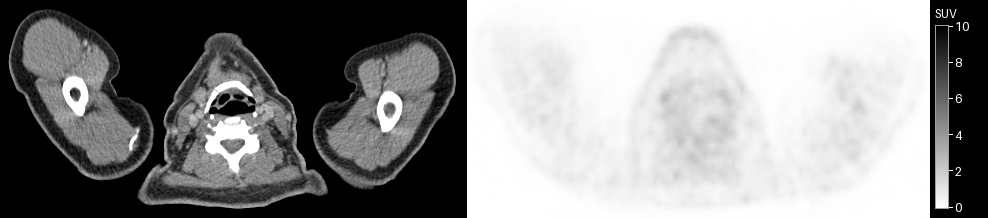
FDG PET/CT, transverse slice; left: CT; right: PET, darker meaning more uptake.
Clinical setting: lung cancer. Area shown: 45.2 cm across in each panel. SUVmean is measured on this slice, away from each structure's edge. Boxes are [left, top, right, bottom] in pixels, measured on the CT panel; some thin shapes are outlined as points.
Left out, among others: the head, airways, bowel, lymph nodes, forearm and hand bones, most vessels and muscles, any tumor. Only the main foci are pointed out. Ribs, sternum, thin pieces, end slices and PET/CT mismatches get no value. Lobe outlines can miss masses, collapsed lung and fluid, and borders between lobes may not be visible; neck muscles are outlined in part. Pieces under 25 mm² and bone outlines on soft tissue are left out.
Level of the middle cervical spine.
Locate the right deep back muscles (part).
At [205, 165, 221, 176].
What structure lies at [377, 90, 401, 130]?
Left humerus, SUVmean 1.2.
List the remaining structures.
Left deep back muscles (part): [242, 157, 261, 176]; SUVmean 1.3
Right humerus: [62, 75, 87, 114]; SUVmean 0.9
Cervical vertebrae (parts of two levels): [227, 117, 238, 121] and [205, 122, 258, 171]; SUVmean 1.7